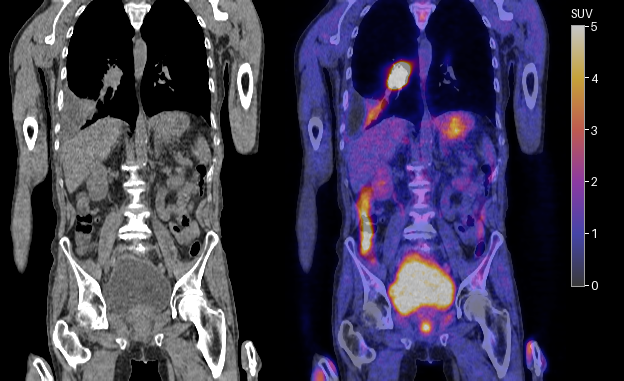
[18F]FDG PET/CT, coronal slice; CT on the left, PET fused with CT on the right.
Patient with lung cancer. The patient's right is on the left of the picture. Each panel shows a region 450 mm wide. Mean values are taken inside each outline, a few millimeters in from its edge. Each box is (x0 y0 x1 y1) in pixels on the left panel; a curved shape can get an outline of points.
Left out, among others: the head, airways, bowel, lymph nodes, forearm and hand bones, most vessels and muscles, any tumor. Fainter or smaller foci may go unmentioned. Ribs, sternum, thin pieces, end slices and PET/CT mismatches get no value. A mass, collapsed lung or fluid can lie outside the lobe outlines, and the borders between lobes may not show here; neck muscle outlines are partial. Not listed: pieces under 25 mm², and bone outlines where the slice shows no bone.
The plane lies in the middle of the trunk.
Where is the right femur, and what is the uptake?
At (52 319 89 367) and (77 306 95 326); SUVmean 0.4.
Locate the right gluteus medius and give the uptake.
At (52 250 67 320); SUVmean 0.9.
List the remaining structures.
Right kidney: (87 165 107 200); SUVmean 1.9, above the liver
Right ilium and acetabulum: outline 62,236 66,236 68,240 68,250 73,260 89,274 99,287 103,298 104,314 106,315 106,327 91,326 94,313 81,311 78,307 79,289 76,272 60,245; SUVmean 0.9
Left gluteus minimus: (203 257 216 303); SUVmean 0.8
Aorta: (135 109 147 166) and (133 38 146 80); SUVmean 1.2, similar to the liver
Left kidney: (166 167 184 189); SUVmean 1.5, similar to the liver
Left scapula: (208 0 226 20); SUVmean 1.0
Vertebrae (parts of 7 levels): (128 2 146 7) and (128 8 145 25) and (132 24 139 29) and (123 165 136 170) and (124 173 143 185) and (128 190 141 205) and (119 212 150 232) and (119 233 142 237) and (131 244 143 250); SUVmean 2.0
Stomach: (151 111 189 140); SUVmean 2.7; in or next to it: peak SUV 4.7 in this picture
Pulmonary artery: (163 66 167 72)
Left gluteus medius: (212 246 226 301); SUVmean 1.1
Right iliac vein: outline 124,225 128,225 128,230 122,247 112,259 105,273 104,265 115,249
Right lower lobe: (67 28 132 97) and (100 69 136 127); SUVmean 0.4, well below the liver
Right iliopsoas: outline 112,208 117,208 120,216 114,241 98,277 92,277 77,264 74,257 80,261 98,260 98,242 102,225; SUVmean 1.0
Left upper lobe: (147 0 206 68); SUVmean 0.2, well below the liver
Left femur: (179 295 225 378); SUVmean 0.5
Left iliopsoas: outline 154,218 167,231 180,261 192,259 203,244 202,252 195,264 179,277 175,275 163,258 155,234; SUVmean 0.9
Liver: (60 116 122 192); SUVmean 1.4
Left humerus: (237 64 252 110); SUVmean 0.6
Right gluteus minimus: (63 263 77 318); SUVmean 0.8
Left iliac vein: (140 240 153 249) and (166 265 171 275)
Left inferior pubic (ischiopubic) ramus: (154 332 162 346)
Left ribs: (146 6 149 10) and (196 17 204 27) and (204 38 209 48) and (207 58 211 67) and (208 79 212 91) and (210 113 214 127) and (213 137 218 144) and (207 167 211 179)
Right scapula: outline 56,0 70,1 67,2 65,7 59,13 56,22 54,23 53,42 48,44 45,42 45,38 50,35 53,29 54,19 62,7 62,2
Left adrenal gland: (154 143 162 157)
Urinary bladder: (105 259 168 311); peak above SUV 5, the top of the scale
Spleen: (192 137 209 162); SUVmean 1.2, similar to the liver
Pancreas: (176 158 192 164)
Right upper lobe: (67 0 131 65); SUVmean 0.2, well below the liver
Left lower lobe: (141 13 209 123); SUVmean 0.3, well below the liver
Right ribs: (76 6 84 16) and (124 6 126 10) and (66 26 72 37) and (62 47 67 57) and (62 68 65 78) and (57 90 61 110) and (55 124 59 132) and (55 141 58 149) and (60 178 61 185)
Left ilium and acetabulum: outline 208,231 215,233 217,241 209,251 204,263 198,287 201,297 189,296 182,301 177,301 174,306 176,314 173,318 170,298 175,283 196,264 205,247; SUVmean 1.1
Right humerus: (23 116 37 149); SUVmean 0.6
Right inferior pubic (ischiopubic) ramus and ischium: (116 338 125 348)
Right adrenal gland: (112 139 120 149)
A focus of increased uptake lies in the right lung field, in or next to the right lower lobe, at (101 60 127 89); peak above SUV 5, the top of the scale. A focus of increased uptake lies in the chest, right of the midline, at (84 99 100 112); peak SUV 3.4 in this picture.
Further areas of uptake in the abdomen or pelvis: (75 208 86 250) and (137 323 143 329); highest among them: peak above SUV 5, the top of the scale.